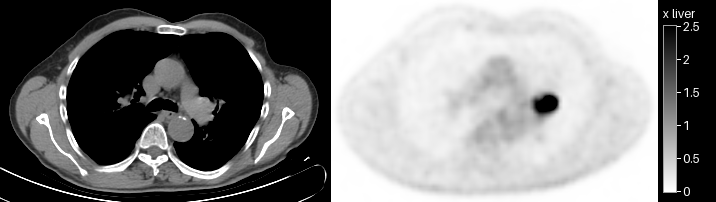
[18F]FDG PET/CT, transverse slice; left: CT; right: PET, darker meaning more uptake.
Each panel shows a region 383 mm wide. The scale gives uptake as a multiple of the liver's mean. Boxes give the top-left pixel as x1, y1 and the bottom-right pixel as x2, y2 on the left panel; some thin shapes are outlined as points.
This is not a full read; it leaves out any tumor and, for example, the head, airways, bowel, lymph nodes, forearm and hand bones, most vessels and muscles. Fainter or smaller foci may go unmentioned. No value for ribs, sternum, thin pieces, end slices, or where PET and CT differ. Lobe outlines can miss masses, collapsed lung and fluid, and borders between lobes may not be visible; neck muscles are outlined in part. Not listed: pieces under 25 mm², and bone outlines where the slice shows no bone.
Chest.
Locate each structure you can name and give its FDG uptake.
Left lower lobe x1=174 y1=122 x2=251 y2=169: mean uptake 0.2 times the liver's. Right lower lobe outline 152,115 155,117 143,125 132,149 118,162 97,163 83,150 82,147 105,138 136,131: mean uptake 0.2 times the liver's. Left upper lobe, x1=179 y1=32 x2=262 y2=128, mean uptake 0.2 times the liver's. The right upper lobe is at x1=66 y1=31 x2=178 y2=146, mean uptake 0.2 times the liver's. Aorta, x1=156 y1=58 x2=184 y2=86 and x1=169 y1=115 x2=193 y2=142, mean uptake 0.8 times the liver's. Pulmonary artery x1=183 y1=85 x2=206 y2=120: mean uptake 0.8 times the liver's. The left deep back muscles are at x1=159 y1=164 x2=183 y2=181, mean uptake 0.4 times the liver's. Right deep back muscles, x1=126 y1=163 x2=151 y2=179, mean uptake 0.4 times the liver's. Left scapula: outline 285,108 291,110 293,114 284,121 278,136 256,160 265,143 276,134 282,121 282,112. Right scapula: outline 41,114 47,116 56,144 73,158 86,172 85,174 82,174 77,165 55,145 47,126 37,120 37,117. The sternum is at x1=157 y1=24 x2=185 y2=34. The vertebra is at x1=140 y1=124 x2=167 y2=149 and x1=138 y1=154 x2=167 y2=169, mean uptake 0.7 times the liver's. Right ribs at x1=68 y1=58 x2=77 y2=74 and x1=60 y1=87 x2=65 y2=99 and x1=60 y1=107 x2=66 y2=122 and x1=67 y1=131 x2=80 y2=155 and x1=105 y1=150 x2=138 y2=171. Left ribs at x1=248 y1=51 x2=261 y2=70 and x1=264 y1=83 x2=270 y2=97 and x1=261 y1=105 x2=268 y2=118 and x1=245 y1=128 x2=257 y2=148 and outline 169,149 177,160 194,170 208,173 228,166 215,177 194,176 180,169 169,156.
There is a focus of increased uptake in the left lung field, in or next to the left upper lobe (peak above 2.5 times the liver's mean, the top of the scale), at x1=203 y1=94 x2=227 y2=115.